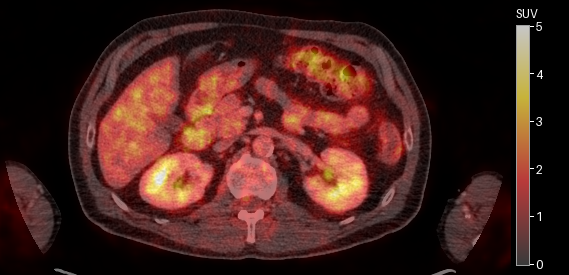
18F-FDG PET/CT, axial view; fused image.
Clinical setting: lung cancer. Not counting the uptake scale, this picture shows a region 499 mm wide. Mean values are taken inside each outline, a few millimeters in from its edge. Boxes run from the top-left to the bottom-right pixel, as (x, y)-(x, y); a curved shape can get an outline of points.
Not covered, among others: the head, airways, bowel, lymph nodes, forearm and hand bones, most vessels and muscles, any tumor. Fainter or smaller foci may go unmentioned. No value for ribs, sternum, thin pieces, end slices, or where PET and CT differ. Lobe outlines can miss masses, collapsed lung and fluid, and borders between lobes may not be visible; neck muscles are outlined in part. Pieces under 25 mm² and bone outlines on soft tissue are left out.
The slice passes through the abdomen.
| Structure | Location | Uptake |
|---|---|---|
| gallbladder | (152, 114)-(182, 130) | mean SUV 1.1 |
| left kidney | (303, 148)-(367, 211) | mean SUV 2.6 |
| right kidney | (140, 152)-(213, 208) | mean SUV 2.7 |
| liver | (97, 57)-(179, 188) and (188, 45)-(208, 59) | mean SUV 2.0 |
| pancreas | (209, 94)-(247, 136) | mean SUV 1.9 |
| stomach with its contents | (198, 58)-(254, 97) | mean SUV 1.7 |
| aorta | (252, 137)-(273, 154) | mean SUV 1.6 |
| IVC | (215, 137)-(236, 151) | - |
| left paraspinal muscles | (258, 215)-(330, 250) | mean SUV 0.7 |
| right paraspinal muscles | (171, 217)-(243, 248) | mean SUV 0.7 |
| left psoas muscle | (278, 178)-(285, 199) | - |
| right psoas muscle | (217, 181)-(228, 202) | - |
| vertebra | (226, 155)-(276, 199) and (238, 211)-(262, 242) | mean SUV 1.2 |
| right ribs | (87, 123)-(94, 147) and (112, 194)-(126, 208) and (155, 218)-(166, 222) | - |
| left ribs | (405, 128)-(411, 148) and (383, 189)-(394, 204) and (341, 217)-(353, 224) | - |
Increased uptake in or close to the left kidney lies at (332, 190)-(340, 196); SUV up to 4.2 here. On PET there is increased uptake at (154, 167)-(166, 185), in or next to the right kidney (peak above the display maximum of SUV 5).